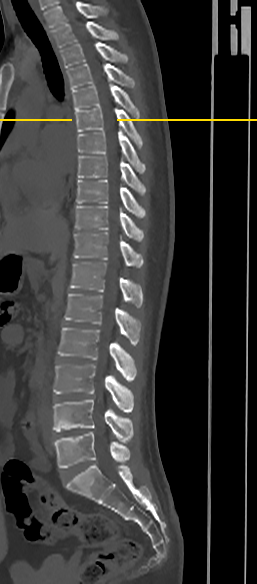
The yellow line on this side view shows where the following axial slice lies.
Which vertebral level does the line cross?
The line crosses the T6 vertebral body.
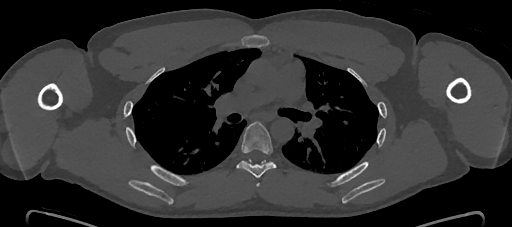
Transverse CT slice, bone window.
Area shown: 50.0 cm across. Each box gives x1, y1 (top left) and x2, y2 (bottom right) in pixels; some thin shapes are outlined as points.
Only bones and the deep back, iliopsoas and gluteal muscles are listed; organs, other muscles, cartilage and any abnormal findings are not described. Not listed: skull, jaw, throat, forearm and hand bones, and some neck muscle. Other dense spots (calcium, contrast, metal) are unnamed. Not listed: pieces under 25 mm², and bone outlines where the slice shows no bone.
On this slice:
T6 vertebra: x1=241 y1=123 x2=272 y2=154 and x1=236 y1=161 x2=275 y2=178
Left 3rd rib: x1=348 y1=68 x2=365 y2=84
Left 4th rib: x1=377 y1=102 x2=387 y2=117
Left 5th rib: x1=377 y1=128 x2=385 y2=146
Left 6th rib: x1=328 y1=162 x2=368 y2=186
Right 3rd rib: x1=146 y1=67 x2=165 y2=83
Right 4th rib: x1=124 y1=101 x2=133 y2=117
Right 5th rib: x1=126 y1=127 x2=136 y2=147
Right 6th rib: x1=151 y1=165 x2=187 y2=184
Sternum: x1=241 y1=35 x2=268 y2=47
Left humerus: x1=447 y1=77 x2=472 y2=103
Right humerus: x1=37 y1=83 x2=63 y2=111
Left scapula: outline 381,178 384,181 377,188 350,200 342,201 342,198 356,187
Right scapula: outline 132,179 148,182 162,190 171,196 171,203 133,188 129,183
Left deep back muscles: x1=263 y1=171 x2=299 y2=198
Right deep back muscles: x1=214 y1=170 x2=253 y2=197